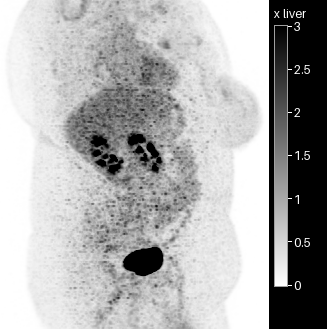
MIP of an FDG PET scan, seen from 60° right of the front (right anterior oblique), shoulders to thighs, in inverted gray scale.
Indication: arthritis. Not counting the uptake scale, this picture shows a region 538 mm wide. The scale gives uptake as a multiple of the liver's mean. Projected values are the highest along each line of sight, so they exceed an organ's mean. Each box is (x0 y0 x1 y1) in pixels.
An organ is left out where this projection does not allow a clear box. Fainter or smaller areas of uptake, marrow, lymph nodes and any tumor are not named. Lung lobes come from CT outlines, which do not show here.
| Structure | Location | Uptake |
|---|---|---|
| heart | (110 44 183 91) | peak uptake 2.6 times the liver's mean |
| liver | (62 80 179 168) | projected value about 1.6 x the liver's mean |
| left kidney | (120 124 167 177) | peak above 3 times the liver's mean, the top of the scale |
| right kidney | (78 123 128 179) | peak above 3 times the liver's mean, the top of the scale |
| urinary bladder | (121 241 168 276) | peak above 3 times the liver's mean, the top of the scale |
There is a focus of increased uptake over the left upper lobe (peak uptake 2.6 times the liver's mean), at (142 71 148 79). There is a focus of increased uptake in the chest, right of the midline (peak uptake 1.8 times the liver's mean), at (162 40 170 49).